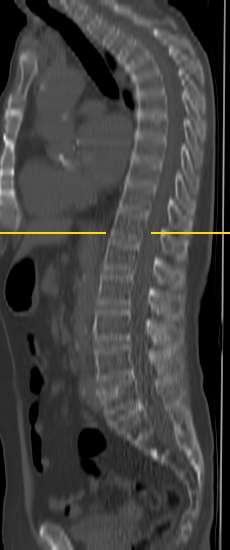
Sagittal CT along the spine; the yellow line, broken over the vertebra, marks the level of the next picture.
The line crosses the T12 vertebral body.
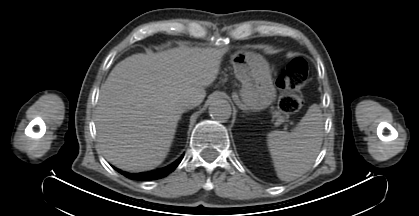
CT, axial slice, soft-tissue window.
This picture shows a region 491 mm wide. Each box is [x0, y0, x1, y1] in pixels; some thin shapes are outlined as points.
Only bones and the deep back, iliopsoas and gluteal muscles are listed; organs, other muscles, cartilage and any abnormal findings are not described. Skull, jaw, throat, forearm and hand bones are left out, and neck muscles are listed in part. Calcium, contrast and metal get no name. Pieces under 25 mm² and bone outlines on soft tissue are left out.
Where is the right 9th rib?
At [90, 122, 94, 136].
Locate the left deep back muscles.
At [214, 172, 260, 197].
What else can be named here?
Part of T11: [204, 180, 211, 189]
T12 vertebra: [186, 121, 232, 172]
Right deep back muscles: [159, 172, 203, 194]
Right 7th rib: [103, 54, 113, 69]
Left 9th rib: [325, 119, 330, 131]
Right 10th rib: [100, 158, 113, 173]
Right 8th rib: [92, 89, 98, 104]
Left 11th rib: [267, 187, 284, 193]
Right 12th rib: [178, 150, 191, 167]
Left 8th rib: [323, 94, 329, 106]
Right humerus: [25, 117, 45, 138]
Left 10th rib: [315, 150, 325, 165]
Right 11th rib: [141, 182, 156, 188]
Left 12th rib: [229, 152, 244, 171]
Right 6th rib: [131, 35, 137, 41]
Left 7th rib: [318, 60, 323, 77]
Left humerus: [377, 122, 397, 141]